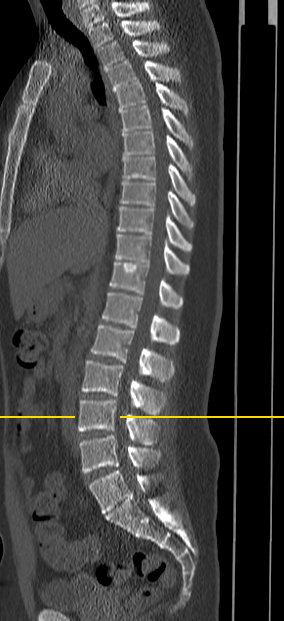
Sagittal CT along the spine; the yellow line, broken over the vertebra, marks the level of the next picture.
The slice is at L4.
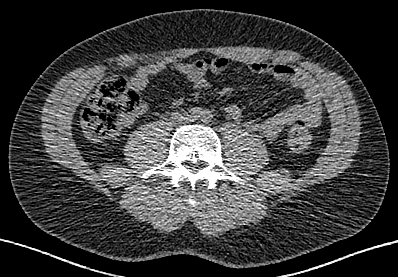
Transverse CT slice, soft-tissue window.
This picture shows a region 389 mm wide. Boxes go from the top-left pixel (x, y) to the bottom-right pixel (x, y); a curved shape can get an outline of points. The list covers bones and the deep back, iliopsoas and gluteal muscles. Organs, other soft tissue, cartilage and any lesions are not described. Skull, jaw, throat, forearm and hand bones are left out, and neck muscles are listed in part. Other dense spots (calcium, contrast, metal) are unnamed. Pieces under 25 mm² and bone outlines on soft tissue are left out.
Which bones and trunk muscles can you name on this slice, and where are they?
Anatomy:
- L4 vertebra: (143, 125) to (238, 189)
- Left deep back muscles: (199, 184) to (262, 234)
- Right deep back muscles: (125, 179) to (187, 229)
- Left psoas: (222, 124) to (265, 172)
- Right psoas: (125, 121) to (170, 166)